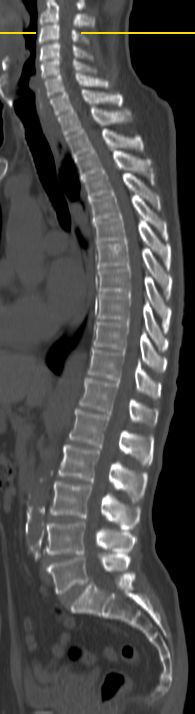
The yellow line on this side view shows where the following axial slice lies.
The slice is at C3.
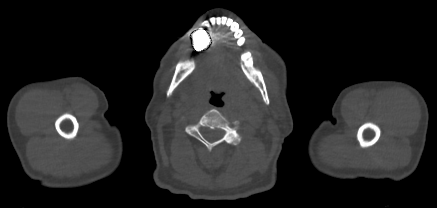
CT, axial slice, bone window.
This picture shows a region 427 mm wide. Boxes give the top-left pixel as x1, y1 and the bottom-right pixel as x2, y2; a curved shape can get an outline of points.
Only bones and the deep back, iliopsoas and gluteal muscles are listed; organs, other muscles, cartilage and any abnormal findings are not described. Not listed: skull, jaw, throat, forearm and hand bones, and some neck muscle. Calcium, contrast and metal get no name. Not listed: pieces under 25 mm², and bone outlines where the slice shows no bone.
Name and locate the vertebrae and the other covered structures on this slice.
Anatomy:
C3 vertebra: x1=186 y1=109 x2=240 y2=149
Left humerus: x1=357 y1=121 x2=380 y2=147
Right humerus: x1=55 y1=112 x2=78 y2=139